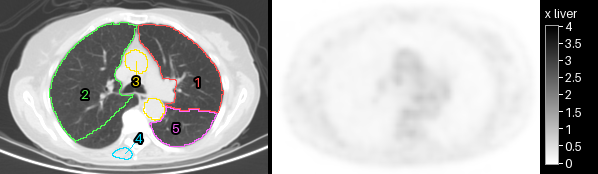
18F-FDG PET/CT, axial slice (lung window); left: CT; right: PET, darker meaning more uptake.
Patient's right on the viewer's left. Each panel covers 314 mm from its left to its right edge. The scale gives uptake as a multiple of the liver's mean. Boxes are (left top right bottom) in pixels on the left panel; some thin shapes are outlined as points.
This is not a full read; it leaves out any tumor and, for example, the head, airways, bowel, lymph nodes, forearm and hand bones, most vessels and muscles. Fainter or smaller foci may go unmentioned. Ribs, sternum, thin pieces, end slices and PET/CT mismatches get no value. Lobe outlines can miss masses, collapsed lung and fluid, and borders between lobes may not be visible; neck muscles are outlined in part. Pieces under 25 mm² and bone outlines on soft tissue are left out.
Chest.
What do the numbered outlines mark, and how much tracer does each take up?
1: left upper lobe, mean uptake 0.1 times the liver's
2: right upper lobe, mean uptake 0.1 times the liver's
3: aorta, mean uptake 0.6 times the liver's
4: right deep back muscles
5: left lower lobe, mean uptake 0.1 times the liver's
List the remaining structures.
Right lower lobe: outline 134,94 138,102 121,114 120,133 113,143 101,148 89,148 76,142 104,126; mean uptake 0.1 times the liver's
Pulmonary artery: (146 68 169 99); mean uptake 0.6 times the liver's
Left deep back muscles: (139 148 163 159)
Left scapula: (216 89 246 134)
Right scapula: (24 92 55 138)
Sternum: (125 13 148 23)
Vertebrae (parts of two levels): (124 111 147 132) and (142 138 148 143) and (125 142 146 153)
Right ribs: (49 62 57 76) and (44 92 50 110) and (55 123 72 146)
Left ribs: (178 27 193 39) and (210 54 218 65) and (222 76 227 90) and (213 106 224 129) and (149 130 178 150)